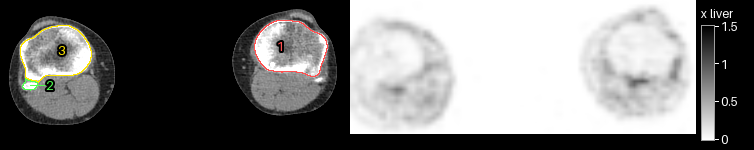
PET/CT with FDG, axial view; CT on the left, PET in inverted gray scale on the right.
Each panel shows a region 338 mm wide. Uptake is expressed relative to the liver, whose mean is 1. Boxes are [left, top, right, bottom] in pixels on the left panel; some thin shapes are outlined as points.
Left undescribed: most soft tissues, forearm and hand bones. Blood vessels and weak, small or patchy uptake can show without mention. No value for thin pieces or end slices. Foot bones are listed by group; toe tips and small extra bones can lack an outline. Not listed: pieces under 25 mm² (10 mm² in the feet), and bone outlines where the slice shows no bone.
At or near the knees.
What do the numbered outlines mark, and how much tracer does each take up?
1: left tibia, mean uptake 0.1 times the liver's
2: right fibula
3: right tibia, mean uptake 0.1 times the liver's
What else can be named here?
Left fibula: [314, 76, 321, 80]